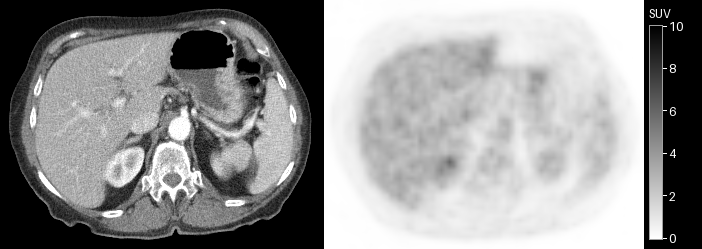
FDG PET/CT, axial view; CT on the left, PET in inverted gray scale on the right.
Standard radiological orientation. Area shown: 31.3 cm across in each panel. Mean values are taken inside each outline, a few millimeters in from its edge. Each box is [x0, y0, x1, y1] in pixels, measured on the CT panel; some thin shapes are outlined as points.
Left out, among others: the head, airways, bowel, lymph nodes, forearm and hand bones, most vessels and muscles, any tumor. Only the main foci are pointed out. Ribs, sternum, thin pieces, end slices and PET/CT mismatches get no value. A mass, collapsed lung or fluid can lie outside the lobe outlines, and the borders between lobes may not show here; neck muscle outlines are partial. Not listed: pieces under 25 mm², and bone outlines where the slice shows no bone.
The slice passes through the abdomen.
The right adrenal is at [126, 134, 142, 144]. Left kidney at [212, 159, 225, 175]. Right kidney [106, 148, 143, 185]: mean SUV 3.7. Liver [35, 33, 179, 207]: mean SUV 2.9. Spleen [221, 79, 293, 193]: mean SUV 2.1. The stomach with its contents is at [169, 28, 247, 122], mean SUV 1.6. Aorta, [169, 117, 190, 141], mean SUV 2.7. The IVC is at [131, 111, 157, 133], mean SUV 2.5. The portal or splenic vein is at [107, 68, 123, 76] and [114, 96, 126, 107] and [224, 131, 243, 136]. The left paraspinal muscles are at [180, 194, 237, 224], mean SUV 0.7. Right paraspinal muscles, [117, 200, 170, 227], mean SUV 0.8. The vertebra is at [151, 143, 196, 201], mean SUV 2.2. The right ribs are at [34, 79, 40, 95] and [30, 110, 34, 127] and [40, 173, 60, 196] and [142, 178, 148, 188] and [104, 211, 122, 216]. Left ribs: [261, 46, 268, 55] and [278, 74, 285, 89] and [291, 106, 296, 122] and [278, 163, 293, 184] and [194, 172, 201, 185] and [226, 200, 243, 205].
On PET there is increased uptake at [119, 157, 130, 167], in or next to the right kidney (SUV up to 5.8 here).